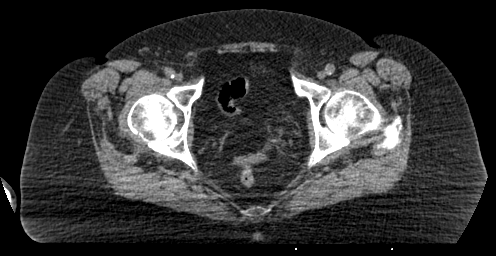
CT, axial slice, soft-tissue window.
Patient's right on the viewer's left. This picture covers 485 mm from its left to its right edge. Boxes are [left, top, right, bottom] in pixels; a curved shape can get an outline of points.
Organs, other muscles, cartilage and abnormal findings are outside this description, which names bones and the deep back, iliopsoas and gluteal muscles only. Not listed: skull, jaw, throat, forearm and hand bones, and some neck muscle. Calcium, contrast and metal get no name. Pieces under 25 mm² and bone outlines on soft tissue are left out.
Pelvic level.
On this slice:
Left hip bone around the acetabulum: outline 291,76 330,91 319,108 318,118 323,125 332,126 348,140 347,144 310,167 308,162 316,145 311,105 305,96 294,90
Right hip bone around the acetabulum: outline 202,79 201,93 190,106 185,134 188,152 195,162 192,168 175,156 157,152 149,147 149,142 171,130 174,113 179,110 175,104 172,107 166,101 166,94 176,86 195,85
Left femur: [325, 90, 401, 149]
Right femur: [127, 93, 176, 143]
Left gluteus maximus: [285, 154, 404, 213]
Right gluteus maximus: [105, 159, 228, 219]
Right gluteus medius: [100, 131, 125, 158]
Right gluteus minimus: [108, 109, 141, 150]
Left iliopsoas: [340, 69, 376, 99]
Right iliopsoas: [131, 71, 165, 88]